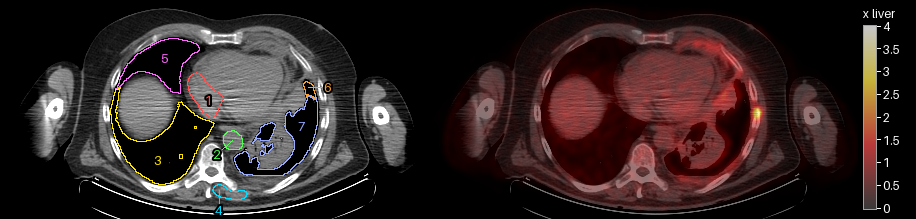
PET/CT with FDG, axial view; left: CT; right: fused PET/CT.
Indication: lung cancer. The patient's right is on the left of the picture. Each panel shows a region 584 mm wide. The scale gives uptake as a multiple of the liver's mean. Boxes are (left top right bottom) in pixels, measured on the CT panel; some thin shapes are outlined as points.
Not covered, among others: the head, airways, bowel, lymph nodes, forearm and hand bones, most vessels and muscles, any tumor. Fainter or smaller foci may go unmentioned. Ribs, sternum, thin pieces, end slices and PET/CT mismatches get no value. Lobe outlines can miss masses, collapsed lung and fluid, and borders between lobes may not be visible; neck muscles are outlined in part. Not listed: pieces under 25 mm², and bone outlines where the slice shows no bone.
Lower chest and upper abdomen.
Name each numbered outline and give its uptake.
1: right atrium, about 0.8 x liver
2: aorta, about 0.7 x liver
3: lower lobe of the right lung, about 0.5 x liver
4: left paraspinal muscles, about 0.5 x liver
5: middle lobe of the right lung, about 0.3 x liver
6: upper lobe of the left lung
7: lower lobe of the left lung, about 0.3 x liver
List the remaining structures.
Liver: (120 77 170 125); here 0.9 times the whole liver's mean
Heart muscle: outline 263,57 273,57 280,62 283,79 268,109 260,116 250,117 247,114 257,109 276,85 279,78 278,65 273,61 259,64 229,98 226,92 247,66; about 0.7 x liver
Left atrium: (227 103 244 116)
Left ventricle: (231 62 278 112); about 0.8 x liver
Right ventricle: (199 51 260 94); about 0.7 x liver
IVC: (199 109 219 119)
Right paraspinal muscles: (179 182 205 197); about 0.5 x liver
Left humerus: (373 107 388 124); about 0.3 x liver
Right humerus: (45 98 62 118); about 0.3 x liver
Sternum: (209 34 236 43)
Vertebrae (parts of two levels): outline 209,144 220,149 222,172 235,183 234,189 222,181 208,182 203,179 186,187 186,181 199,171 201,152 and (206 189 209 197); about 0.8 x liver
Right ribs: (137 42 148 50) and (111 69 119 86) and (103 105 109 121) and (110 138 121 159) and (189 165 197 174) and outline 185,178 187,178 183,184 166,191 154,191 147,188 142,183 143,181 151,185 166,186 181,182
Left ribs: (291 48 310 69) and (318 81 325 99) and (321 112 328 128) and (312 139 322 157) and outline 294,174 298,175 283,187 273,192 263,191 275,186
A focus of increased uptake lies at the edge of a left rib, at (321 108 330 118); up to 3.6 x liver.